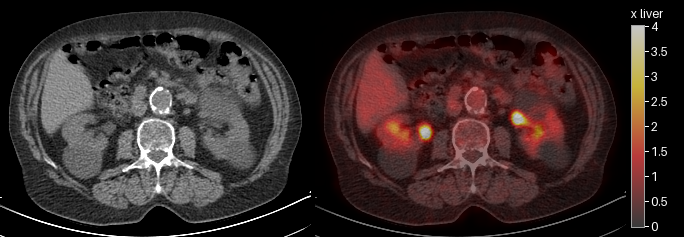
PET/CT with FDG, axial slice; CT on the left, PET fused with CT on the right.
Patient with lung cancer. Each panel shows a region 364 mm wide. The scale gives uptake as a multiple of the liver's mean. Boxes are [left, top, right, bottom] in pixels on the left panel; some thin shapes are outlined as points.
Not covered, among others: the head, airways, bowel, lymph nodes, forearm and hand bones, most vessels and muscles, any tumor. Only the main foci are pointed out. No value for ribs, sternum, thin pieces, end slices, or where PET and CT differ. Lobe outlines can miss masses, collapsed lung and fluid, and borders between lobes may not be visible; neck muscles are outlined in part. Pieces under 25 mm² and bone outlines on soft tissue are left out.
Abdominal level.
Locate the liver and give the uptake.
At [41, 55, 93, 133]; here 0.9 times the whole liver's mean.
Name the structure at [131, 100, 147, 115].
IVC.
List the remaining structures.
Aorta: [149, 87, 171, 113]; about 0.9 x liver
Right paraspinal muscles: [96, 173, 153, 206]; about 0.4 x liver
Left paraspinal muscles: [163, 169, 219, 203]; about 0.3 x liver
Right psoas muscle: [118, 131, 132, 157]; about 0.3 x liver
Vertebrae (parts of two levels): outline 150,119 165,121 173,128 174,141 170,151 178,160 191,165 191,170 182,165 166,163 160,167 158,175 153,164 145,168 134,167 125,171 120,169 121,166 130,165 139,159 141,150 137,141 138,128 141,123 and [156, 185, 159, 191]; about 0.7 x liver
Right kidney: [62, 114, 107, 159]; about 1.2 x liver
Left psoas muscle: [179, 128, 193, 156]; about 0.4 x liver
Left kidney: [203, 105, 248, 158]; about 0.8 x liver
Right rib: [46, 159, 55, 166]
On PET there is increased uptake at [196, 111, 213, 124] and [220, 126, 227, 137], in or next to the left kidney (highest among them: peak above the display maximum of 4 x liver). Increased uptake in or close to the right kidney lies at [74, 123, 83, 133] and [104, 125, 117, 139]; brightest of these: peak above the display maximum of 4 x liver.